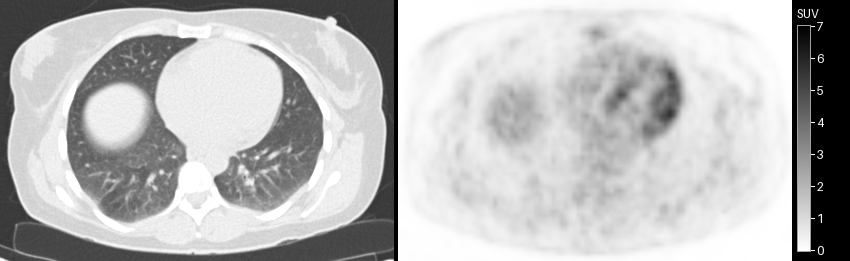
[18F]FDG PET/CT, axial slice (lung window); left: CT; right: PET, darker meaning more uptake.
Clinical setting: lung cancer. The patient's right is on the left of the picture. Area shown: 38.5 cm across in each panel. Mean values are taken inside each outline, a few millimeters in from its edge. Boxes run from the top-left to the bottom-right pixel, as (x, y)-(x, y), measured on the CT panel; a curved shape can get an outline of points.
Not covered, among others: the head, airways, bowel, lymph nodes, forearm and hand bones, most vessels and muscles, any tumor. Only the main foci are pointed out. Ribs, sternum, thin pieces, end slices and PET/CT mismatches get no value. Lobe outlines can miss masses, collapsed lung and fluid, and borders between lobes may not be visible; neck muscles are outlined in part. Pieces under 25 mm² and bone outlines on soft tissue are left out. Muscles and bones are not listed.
Lower chest and upper abdomen.
| Structure | Location | Uptake |
|---|---|---|
| liver | (88, 88)-(141, 139) | SUVmean 2.1 |
| left lower lobe | (215, 126)-(323, 212) | SUVmean 1.0 |
| right lower lobe | (67, 99)-(186, 222) | SUVmean 0.9 |
| right middle lobe | (75, 34)-(195, 102) | SUVmean 0.6 |
| left upper lobe | outline (252, 45) (268, 49) (303, 79) (320, 109) (321, 127) (306, 125) (265, 136) (281, 104) (282, 76) (278, 65) | SUVmean 0.7 |
| myocardium | outline (255, 57) (268, 60) (277, 68) (281, 79) (280, 102) (263, 135) (252, 141) (238, 141) (235, 136) (251, 131) (269, 108) (273, 96) (269, 71) (263, 65) (253, 65) (231, 87) (216, 96) (209, 107) (207, 97) (225, 74) | SUVmean 3.5 |
| left atrium | (187, 113)-(234, 144) | SUVmean 2.1 |
| right atrium | (158, 73)-(204, 132) | SUVmean 1.7 |
| left ventricle | (210, 66)-(272, 135) | SUVmean 2.6 |
| right ventricle | (181, 42)-(254, 98) | SUVmean 1.9 |
| aorta | (204, 149)-(228, 173) | SUVmean 1.8 |